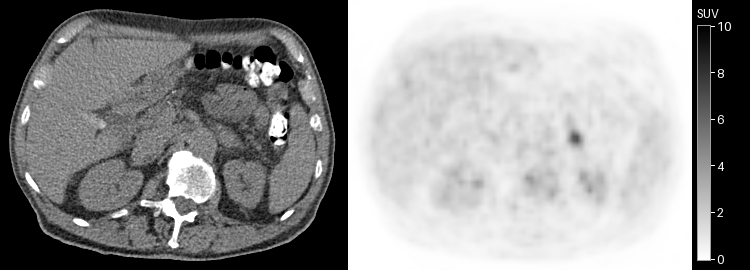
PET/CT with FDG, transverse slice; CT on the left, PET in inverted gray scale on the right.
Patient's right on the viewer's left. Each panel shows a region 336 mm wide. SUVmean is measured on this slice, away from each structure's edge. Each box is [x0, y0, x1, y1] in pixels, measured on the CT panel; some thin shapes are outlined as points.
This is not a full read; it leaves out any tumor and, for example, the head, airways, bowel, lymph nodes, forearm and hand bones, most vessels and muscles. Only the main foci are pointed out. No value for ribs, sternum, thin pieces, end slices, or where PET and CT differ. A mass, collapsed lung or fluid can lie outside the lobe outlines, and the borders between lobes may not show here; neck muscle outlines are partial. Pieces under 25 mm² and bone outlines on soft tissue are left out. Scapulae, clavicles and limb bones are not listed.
Abdominal level.
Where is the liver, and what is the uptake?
At [26, 39, 190, 202]; SUVmean 1.6.
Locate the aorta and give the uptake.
At [187, 128, 216, 153]; SUVmean 1.6.
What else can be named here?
Stomach: [131, 65, 182, 102]; SUVmean 1.1
Left deep back muscles: [182, 225, 258, 252]; SUVmean 0.7
Left adrenal gland: [220, 132, 238, 147]; overlapped by the focus
Pancreas: [139, 100, 172, 125] and [222, 131, 238, 141]; SUVmean 1.3
Right ribs: [34, 80, 42, 85] and [22, 106, 29, 122] and [25, 172, 38, 190] and [111, 209, 126, 216] and [74, 219, 87, 225]
Inferior vena cava: [134, 128, 166, 156]; SUVmean 1.7
Right kidney: [77, 159, 142, 210]; SUVmean 2.1
Right deep back muscles: [96, 213, 170, 247]; SUVmean 0.7
Left psoas: [211, 197, 216, 210]
Left ribs: [311, 116, 321, 130] and [316, 160, 321, 176] and [282, 209, 293, 219]
Right psoas: [145, 180, 153, 195]
Portal and splenic vein: [167, 108, 175, 119]
Left kidney: [223, 160, 266, 207]; SUVmean 2.1
Vertebra: [167, 151, 213, 202] and outline 142,200 169,200 179,216 195,213 192,221 183,219 179,225 176,247 170,244 176,224 174,217 168,215 162,207 143,205; SUVmean 2.4
Spleen: [270, 108, 313, 212]; SUVmean 1.6
A focus of increased uptake lies at the edge of the left adrenal gland, at [222, 131, 233, 144]; peak SUV 6.7 in this picture.